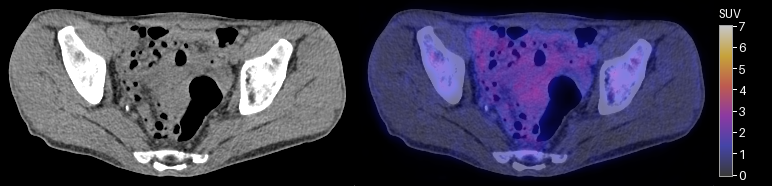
FDG PET/CT, axial view; CT on the left, PET fused with CT on the right.
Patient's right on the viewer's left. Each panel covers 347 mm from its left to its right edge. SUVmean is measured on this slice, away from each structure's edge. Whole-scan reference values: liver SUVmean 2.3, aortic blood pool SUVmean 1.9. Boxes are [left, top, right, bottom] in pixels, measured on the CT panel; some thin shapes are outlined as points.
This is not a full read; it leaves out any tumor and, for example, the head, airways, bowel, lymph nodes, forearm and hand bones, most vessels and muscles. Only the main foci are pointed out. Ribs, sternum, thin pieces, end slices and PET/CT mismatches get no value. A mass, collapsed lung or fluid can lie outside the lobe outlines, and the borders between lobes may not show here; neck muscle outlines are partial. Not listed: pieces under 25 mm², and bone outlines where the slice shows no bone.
Pelvic level.
The left external iliac artery is at [236, 37, 244, 45]. The right external iliac artery is at [107, 27, 115, 37]. Left external iliac vein at [230, 44, 240, 62]. Right external iliac vein: [113, 37, 121, 52]. Left gluteus maximus outline 324,107 333,107 333,113 321,128 264,143 224,163 213,159 217,150 228,141 267,124: SUVmean 0.5. Right gluteus maximus outline 27,103 95,124 129,149 132,162 122,163 103,149 51,136 33,122: SUVmean 0.5. Left gluteus medius [274, 40, 338, 116]: SUVmean 0.6. Right gluteus medius, [13, 37, 59, 106], SUVmean 0.6. The left gluteus minimus is at outline 302,41 310,43 306,79 286,103 270,111 271,104 290,76, SUVmean 0.8. The right gluteus minimus is at outline 42,29 50,33 56,59 78,96 60,89 40,66 36,38, SUVmean 0.6. Left iliopsoas [241, 23, 300, 57]: SUVmean 0.8. Right iliopsoas, [53, 15, 110, 56], SUVmean 0.9. Left ilium, [239, 40, 292, 114], SUVmean 1.5. The right ilium is at [57, 27, 104, 103], SUVmean 1.4. Sacrum, [134, 150, 207, 169], SUVmean 1.2.